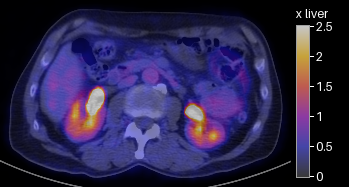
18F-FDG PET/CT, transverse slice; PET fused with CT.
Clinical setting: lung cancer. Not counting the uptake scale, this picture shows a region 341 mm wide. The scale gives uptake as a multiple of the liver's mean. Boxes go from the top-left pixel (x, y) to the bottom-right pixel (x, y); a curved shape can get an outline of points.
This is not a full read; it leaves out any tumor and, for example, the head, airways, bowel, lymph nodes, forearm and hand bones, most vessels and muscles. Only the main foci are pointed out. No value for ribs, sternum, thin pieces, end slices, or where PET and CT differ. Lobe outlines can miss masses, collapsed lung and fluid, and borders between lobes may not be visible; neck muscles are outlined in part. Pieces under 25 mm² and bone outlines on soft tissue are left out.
The slice passes through the abdomen.
Structures:
- Left kidney: (184, 121) to (224, 147); about 1.4 x liver
- Right kidney: (65, 99) to (105, 142); about 1.4 x liver
- Liver: (41, 44) to (81, 121); here 0.6 times the whole liver's mean
- Pancreas: (128, 61) to (137, 66)
- Stomach with its contents: (156, 42) to (181, 55)
- Aorta: (142, 67) to (158, 84); about 0.8 x liver
- IVC: (119, 75) to (136, 87)
- Left paraspinal muscles: (146, 137) to (199, 169); about 0.3 x liver
- Right paraspinal muscles: (85, 136) to (134, 167); about 0.4 x liver
- Left psoas muscle: (168, 98) to (178, 126)
- Right psoas muscle: (107, 95) to (121, 126); about 0.3 x liver
- Vertebrae (parts of two levels): (124, 123) to (134, 137) and (153, 124) to (159, 137) and (130, 128) to (154, 158)
- Right ribs: (41, 58) to (46, 65) and (30, 85) to (35, 96) and (33, 121) to (37, 129)
- Left ribs: (256, 61) to (264, 70) and (262, 88) to (267, 97) and (254, 123) to (259, 130)
On PET there is increased uptake at (196, 125) to (201, 131), in or next to the left kidney (peak above the display maximum of 2.5 x liver). Increased uptake in or close to the right kidney lies at (86, 88) to (103, 126); peak above the display maximum of 2.5 x liver.
Further areas of uptake in the abdomen or pelvis: (185, 104) to (203, 121); peak above the display maximum of 2.5 x liver.